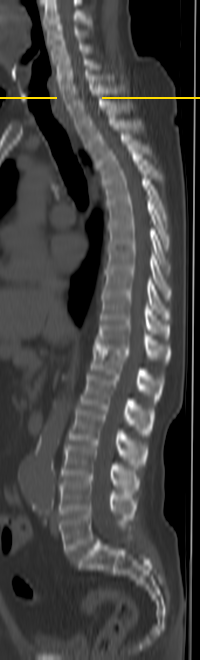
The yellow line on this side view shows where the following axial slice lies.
The line crosses the C7 vertebral body.
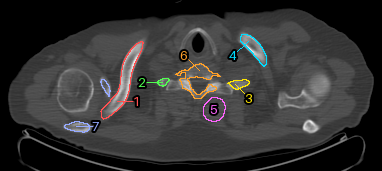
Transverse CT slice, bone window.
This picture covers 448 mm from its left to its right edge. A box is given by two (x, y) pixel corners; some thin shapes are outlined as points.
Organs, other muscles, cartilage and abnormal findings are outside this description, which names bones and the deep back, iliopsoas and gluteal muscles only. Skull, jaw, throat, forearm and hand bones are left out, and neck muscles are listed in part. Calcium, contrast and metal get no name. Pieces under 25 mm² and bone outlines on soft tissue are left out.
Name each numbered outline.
1: right clavicle
2: right 1st rib
3: left 1st rib
4: left clavicle
5: left deep back muscles
6: C7 vertebra
7: right scapula
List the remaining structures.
Part of T1: (212, 83)-(231, 94) and (166, 80)-(181, 90)
Left humerus: (303, 71)-(331, 101)
Right humerus: (57, 68)-(93, 113)
Left scapula: (278, 89)-(321, 108) and (303, 119)-(321, 132)
Right deep back muscles: (168, 92)-(189, 117)